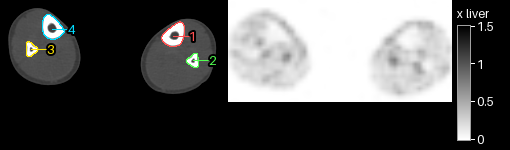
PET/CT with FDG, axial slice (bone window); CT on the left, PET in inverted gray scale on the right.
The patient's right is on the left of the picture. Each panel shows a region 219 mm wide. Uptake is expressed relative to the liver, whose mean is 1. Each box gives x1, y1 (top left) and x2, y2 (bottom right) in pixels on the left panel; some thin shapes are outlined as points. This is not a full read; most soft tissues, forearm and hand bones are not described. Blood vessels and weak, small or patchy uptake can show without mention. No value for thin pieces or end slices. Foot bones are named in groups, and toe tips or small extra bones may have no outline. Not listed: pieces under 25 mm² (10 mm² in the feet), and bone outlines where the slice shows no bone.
The slice passes through the lower legs.
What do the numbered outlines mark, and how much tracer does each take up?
1: left tibia, mean uptake 0.2 times the liver's
2: left fibula
3: right fibula
4: right tibia, mean uptake 0.2 times the liver's